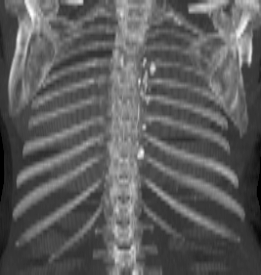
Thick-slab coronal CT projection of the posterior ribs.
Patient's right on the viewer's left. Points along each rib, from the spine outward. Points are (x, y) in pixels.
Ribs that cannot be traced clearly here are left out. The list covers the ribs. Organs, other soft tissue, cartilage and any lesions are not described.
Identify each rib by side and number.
Right rib 1: (107, 4)
Right rib 2: (105, 14) (83, 21)
Right rib 3: (103, 28) (81, 32)
Right rib 4: (100, 45) (79, 49) (56, 63)
Right rib 5: (97, 62) (76, 68) (54, 77)
Right rib 6: (95, 78) (73, 87) (52, 95)
Right rib 7: (94, 99) (73, 107) (52, 114)
Right rib 8: (94, 120) (73, 130) (52, 139)
Right rib 9: (93, 139) (72, 153) (52, 163)
Right rib 10: (93, 159) (72, 174) (51, 185)
Right rib 11: (93, 187) (72, 203) (51, 218)
Right rib 12: (92, 219) (72, 239) (52, 257)
Left rib 1: (164, 10)
Left rib 2: (162, 20) (201, 33)
Left rib 3: (161, 32) (182, 35)
Left rib 4: (159, 45) (179, 49)
Left rib 5: (156, 62) (176, 66) (194, 71)
Left rib 6: (153, 82) (174, 82) (194, 89)
Left rib 7: (152, 97) (172, 103) (194, 109)
Left rib 8: (152, 118) (173, 122) (193, 130)
Left rib 9: (152, 139) (172, 151) (193, 160)
Left rib 10: (152, 160) (172, 173) (193, 181)
Left rib 11: (151, 184) (172, 201) (192, 214)
Left rib 12: (151, 214) (172, 231)